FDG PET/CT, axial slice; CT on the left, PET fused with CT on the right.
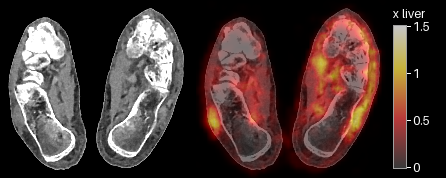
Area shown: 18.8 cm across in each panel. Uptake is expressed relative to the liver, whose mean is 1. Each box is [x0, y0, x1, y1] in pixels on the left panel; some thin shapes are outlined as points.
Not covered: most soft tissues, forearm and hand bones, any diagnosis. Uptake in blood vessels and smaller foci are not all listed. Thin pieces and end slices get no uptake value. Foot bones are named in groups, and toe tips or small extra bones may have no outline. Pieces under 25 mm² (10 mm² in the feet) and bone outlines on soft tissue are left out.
Ankle or foot level.
Left metatarsals at [159, 23, 164, 28]. Left tarsal bones [108, 17, 173, 157]: about 0.2 x liver. Right tarsal bones, [16, 20, 75, 160], about 0.1 x liver.
A focus of increased uptake lies in the left ankle or foot, next to the left tarsal bones, at [154, 96, 172, 130]; up to 1.2 x liver. There is a focus of increased uptake in the right ankle or foot, next to the right tarsal bones (up to 1.2 x liver), at [12, 111, 22, 127]. A focus of increased uptake lies in the left ankle or foot, next to the left tarsal bones, at [170, 62, 179, 78]; up to 0.9 x liver. Focal uptake in the left ankle or foot, next to the left tarsal bones, at [173, 82, 176, 93]: up to 0.9 x liver. A blood vessel, other physiologic uptake, inflammation or a lesion can look like this.